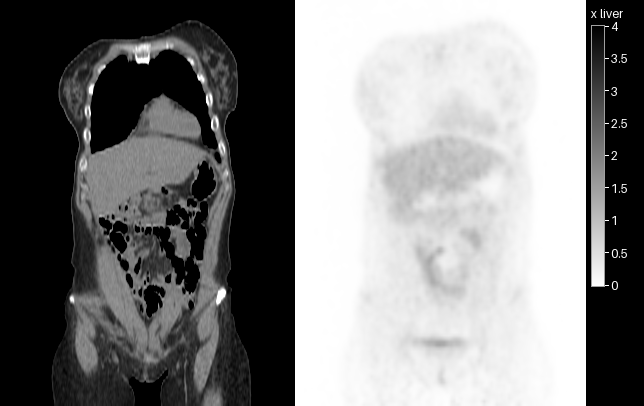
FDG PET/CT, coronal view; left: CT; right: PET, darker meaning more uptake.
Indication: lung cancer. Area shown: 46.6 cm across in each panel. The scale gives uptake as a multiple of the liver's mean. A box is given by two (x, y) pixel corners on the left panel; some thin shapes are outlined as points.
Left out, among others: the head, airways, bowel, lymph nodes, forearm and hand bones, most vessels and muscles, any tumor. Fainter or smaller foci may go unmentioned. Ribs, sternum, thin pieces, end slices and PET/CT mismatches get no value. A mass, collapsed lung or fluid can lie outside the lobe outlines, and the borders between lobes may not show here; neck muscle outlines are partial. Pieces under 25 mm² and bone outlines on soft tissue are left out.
The plane lies in the front part of the trunk.
[{"structure": "liver", "location": "(86, 137)-(206, 214)", "uptake": "here 1.0 times the whole liver's mean"}, {"structure": "middle lobe of the right lung", "location": "(92, 94)-(149, 149)", "uptake": "about 0.2 x liver"}, {"structure": "upper lobe of the left lung", "location": "outline (166, 50) (169, 50) (170, 53) (176, 53) (177, 56) (185, 59) (200, 84) (204, 94) (206, 115) (209, 119) (209, 130) (212, 131) (215, 137) (215, 146) (209, 146) (208, 143) (204, 143) (202, 128) (196, 112) (190, 111) (178, 99) (169, 96) (168, 93) (164, 93) (163, 84) (150, 68) (150, 62) (153, 59) (157, 59) (160, 53) (165, 53)", "uptake": "about 0.2 x liver"}, {"structure": "upper lobe of the right lung", "location": "(94, 56)-(160, 96)", "uptake": "about 0.2 x liver"}, {"structure": "stomach with its contents", "location": "(191, 159)-(216, 199) and (157, 187)-(165, 193)", "uptake": "about 0.3 x liver"}, {"structure": "heart muscle", "location": "(180, 112)-(201, 136)"}, {"structure": "left ventricle", "location": "(186, 122)-(196, 133)"}, {"structure": "right ventricle", "location": "(147, 97)-(187, 136)", "uptake": "about 0.6 x liver"}, {"structure": "left iliopsoas muscle", "location": "(199, 303)-(213, 339)", "uptake": "about 0.3 x liver"}, {"structure": "right iliopsoas muscle", "location": "(84, 322)-(94, 339)"}, {"structure": "left iliac bone", "location": "(216, 287)-(225, 302)"}, {"structure": "sternum", "location": "(134, 44)-(150, 65)"}, {"structure": "right ribs", "location": "(98, 66)-(104, 71) and (89, 84)-(93, 93) and (85, 106)-(90, 115) and (84, 131)-(90, 140) and (80, 159)-(85, 165)"}, {"structure": "left ribs", "location": "(168, 44)-(171, 46) and (188, 59)-(193, 65) and (197, 75)-(203, 83) and (206, 94)-(212, 105) and (211, 119)-(217, 130) and (219, 144)-(224, 152)"}]